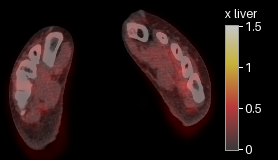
PET/CT with FDG, axial view; PET fused with CT.
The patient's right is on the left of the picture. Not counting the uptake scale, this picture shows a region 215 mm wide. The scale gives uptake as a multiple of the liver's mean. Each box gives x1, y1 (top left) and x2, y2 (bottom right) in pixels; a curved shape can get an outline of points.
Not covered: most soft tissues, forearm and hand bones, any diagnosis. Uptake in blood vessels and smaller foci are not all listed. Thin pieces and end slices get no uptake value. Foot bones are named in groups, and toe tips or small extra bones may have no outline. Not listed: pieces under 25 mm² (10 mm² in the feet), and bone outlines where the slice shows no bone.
Ankle or foot level.
Left metatarsals outline 157,32 175,43 189,59 201,83 203,98 200,102 194,100 179,62 171,49 158,39 and x1=127 y1=22 x2=148 y2=41: about 0.1 x liver. Right metatarsals outline 52,32 62,34 54,62 52,66 41,61 38,64 25,109 21,112 15,97 18,67 32,47: about 0.1 x liver.